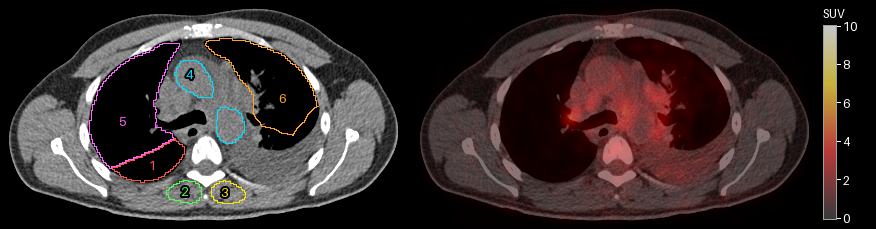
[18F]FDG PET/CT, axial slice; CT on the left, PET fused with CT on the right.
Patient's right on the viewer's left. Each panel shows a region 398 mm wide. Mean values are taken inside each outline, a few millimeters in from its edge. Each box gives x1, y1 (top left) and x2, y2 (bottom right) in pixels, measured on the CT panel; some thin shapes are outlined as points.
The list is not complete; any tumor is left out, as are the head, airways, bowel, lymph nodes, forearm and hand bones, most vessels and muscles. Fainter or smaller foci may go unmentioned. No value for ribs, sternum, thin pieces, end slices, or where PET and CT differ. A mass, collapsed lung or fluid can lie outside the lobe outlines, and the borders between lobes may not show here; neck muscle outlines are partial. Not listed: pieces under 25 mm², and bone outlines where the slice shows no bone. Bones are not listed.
Thoracic level.
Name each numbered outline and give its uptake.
1: lower lobe of the right lung, mean SUV 0.5
2: right paraspinal muscles, mean SUV 0.8
3: left paraspinal muscles, mean SUV 0.7
4: aorta, mean SUV 1.8
5: upper lobe of the right lung, mean SUV 0.5
6: upper lobe of the left lung, mean SUV 1.1
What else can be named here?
Pulmonary artery: x1=226 y1=89 x2=239 y2=103
There is a focus of increased uptake in the chest, right of the midline, next to the upper lobe of the right lung (SUV up to 4.6 here), at x1=154 y1=108 x2=168 y2=123. Focal uptake in the chest, near the midline, next to the aorta, at x1=212 y1=107 x2=215 y2=115: SUV up to 4.3 here. There is a focus of increased uptake in the chest, left of the midline, next to the upper lobe of the left lung (SUV up to 3.6 here), at x1=241 y1=90 x2=255 y2=102. A focus of increased uptake lies in the chest, near the midline, next to the aorta, at x1=206 y1=111 x2=212 y2=126; SUV up to 3.6 here. There is a focus of increased uptake in the chest, right of the midline (SUV up to 3.5 here), at x1=178 y1=97 x2=182 y2=107. A focus of increased uptake lies in the chest, left of the midline, next to the aorta and the upper lobe of the left lung, at x1=246 y1=115 x2=252 y2=137; SUV up to 3.5 here.